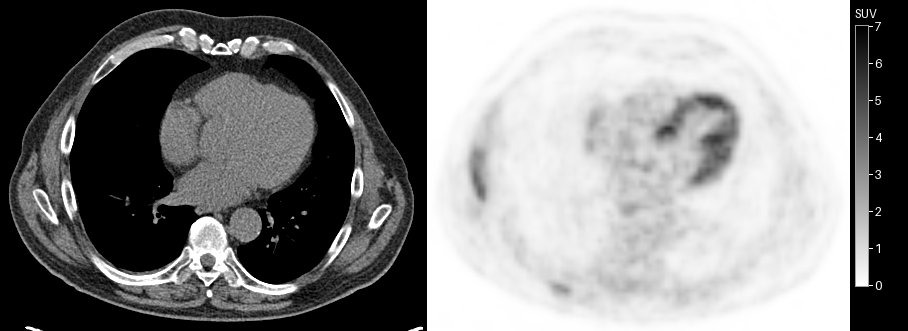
FDG PET/CT, axial view; CT on the left, PET in inverted gray scale on the right.
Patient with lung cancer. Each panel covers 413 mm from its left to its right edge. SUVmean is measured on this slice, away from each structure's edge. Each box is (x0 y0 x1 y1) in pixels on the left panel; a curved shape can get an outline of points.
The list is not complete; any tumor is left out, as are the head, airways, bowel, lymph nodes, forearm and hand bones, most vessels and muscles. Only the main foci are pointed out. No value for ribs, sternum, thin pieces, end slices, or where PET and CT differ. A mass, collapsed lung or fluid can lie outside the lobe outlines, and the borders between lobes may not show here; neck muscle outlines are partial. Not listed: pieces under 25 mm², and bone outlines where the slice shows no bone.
Thoracic level.
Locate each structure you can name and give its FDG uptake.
Lower lobe of the left lung (239 183 350 283): mean SUV 0.5. Lower lobe of the right lung (71 147 198 271): mean SUV 0.5. The middle lobe of the right lung is at (71 49 207 169), mean SUV 0.4. Upper lobe of the left lung, outline 272,55 304,61 335,98 353,143 350,185 295,182 311,165 314,155 319,134 316,98 303,91 284,72 269,65 268,59, mean SUV 0.4. Heart muscle, outline 275,92 291,93 305,99 315,116 315,132 299,168 284,182 263,186 259,179 281,170 299,148 305,129 302,110 282,100 269,105 250,131 234,131 232,126 259,99, mean SUV 3.6. Left atrium (182 156 258 205): mean SUV 1.5. The right atrium is at (159 103 199 165), mean SUV 1.5. The left ventricle is at (226 101 304 178), mean SUV 2.4. The right ventricle is at (197 73 279 126), mean SUV 1.3. Aorta (229 207 261 242) and (200 129 219 151): mean SUV 1.4. The left paraspinal muscles are at (214 280 254 303), mean SUV 1.2. The right paraspinal muscles are at (155 278 202 300), mean SUV 1.4. Left scapula, (369 205 390 228), mean SUV 0.9. Right scapula, (33 189 56 222), mean SUV 1.1. The sternum is at (207 43 232 54). Vertebrae (parts of three levels): (189 217 239 285) and (195 272 219 285) and (175 272 186 282) and (206 291 211 296). The right ribs are at outline 135,41 139,41 139,48 123,56 122,62 104,77 94,83 92,81 95,72 108,58 115,55 115,51 and (62 119 74 154) and (62 181 76 220) and outline 186,248 188,261 167,282 142,285 117,282 95,262 97,260 126,275 153,275 173,264. The left ribs are at (329 84 353 126) and (351 169 362 197) and outline 345,227 348,227 350,231 344,245 325,266 331,257 331,253 328,252 332,243 336,240 340,230 and outline 230,250 237,262 255,279 294,288 285,293 271,294 244,286 227,262.
Focal uptake in the chest, right of the midline, at (44 150 58 200): SUV up to 4.3 here.